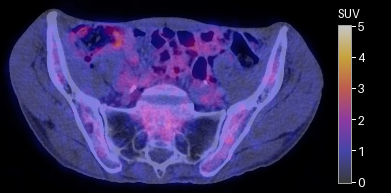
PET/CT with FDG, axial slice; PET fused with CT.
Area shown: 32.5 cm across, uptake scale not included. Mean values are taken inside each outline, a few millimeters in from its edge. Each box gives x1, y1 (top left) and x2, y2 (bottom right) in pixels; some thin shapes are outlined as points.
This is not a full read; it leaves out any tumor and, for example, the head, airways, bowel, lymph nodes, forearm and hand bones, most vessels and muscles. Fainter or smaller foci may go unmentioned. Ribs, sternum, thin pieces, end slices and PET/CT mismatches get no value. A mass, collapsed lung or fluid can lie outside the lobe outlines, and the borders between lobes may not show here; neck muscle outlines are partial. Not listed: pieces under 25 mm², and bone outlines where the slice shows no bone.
Pelvic level.
Anatomy and uptake:
- Left iliac artery: x1=216 y1=87 x2=224 y2=95
- Right iliac artery: x1=125 y1=70 x2=149 y2=84
- Left iliac vein: x1=190 y1=82 x2=218 y2=104; SUVmean about 1.5
- Right iliac vein: x1=115 y1=79 x2=127 y2=90
- Left deep back muscles: x1=168 y1=167 x2=191 y2=176
- Right deep back muscles: x1=125 y1=162 x2=154 y2=180; SUVmean about 0.9
- Left gluteus maximus: outline 275,140 280,142 280,146 272,155 225,175 228,165 242,151; SUVmean about 0.6
- Right gluteus maximus: x1=47 y1=130 x2=98 y2=172; SUVmean about 0.6
- Left gluteus medius: outline 302,53 308,54 318,77 317,96 308,112 291,127 241,146 253,127 298,89; SUVmean about 0.7
- Right gluteus medius: outline 21,40 27,42 27,63 35,81 44,93 69,113 80,133 78,138 42,118 22,101 13,76 13,54; SUVmean about 0.6
- Left gluteus minimus: outline 290,42 295,42 303,51 297,79 291,92 264,112 262,108 284,81 285,56; SUVmean about 0.7
- Right gluteus minimus: outline 41,27 44,64 66,104 59,103 42,86 31,61 31,42; SUVmean about 0.6
- Left iliopsoas: x1=213 y1=34 x2=275 y2=101; SUVmean about 0.7
- Right iliopsoas: x1=62 y1=34 x2=123 y2=95; SUVmean about 0.9
- Left ilium: outline 282,27 286,27 286,49 280,87 255,114 248,132 226,163 212,175 202,175 202,164 218,146 227,118 225,113 232,105 251,96 261,84; SUVmean about 1.3
- Right ilium: outline 50,11 57,13 55,24 69,75 85,94 100,104 98,115 107,149 115,159 115,172 108,172 99,163 76,123 73,108 48,73 47,14; SUVmean about 1.2
- Sacrum: x1=99 y1=100 x2=224 y2=176; SUVmean about 1.1
- Vertebra: x1=144 y1=85 x2=184 y2=95